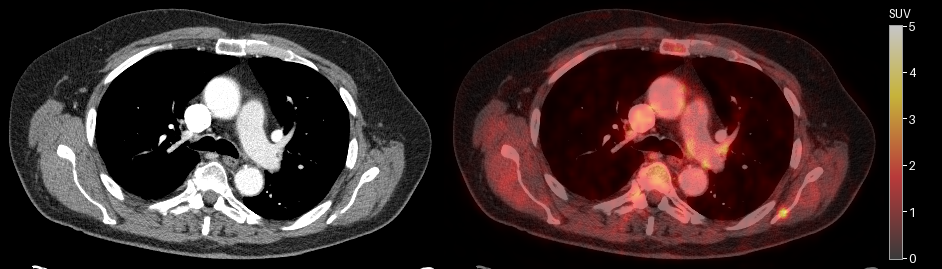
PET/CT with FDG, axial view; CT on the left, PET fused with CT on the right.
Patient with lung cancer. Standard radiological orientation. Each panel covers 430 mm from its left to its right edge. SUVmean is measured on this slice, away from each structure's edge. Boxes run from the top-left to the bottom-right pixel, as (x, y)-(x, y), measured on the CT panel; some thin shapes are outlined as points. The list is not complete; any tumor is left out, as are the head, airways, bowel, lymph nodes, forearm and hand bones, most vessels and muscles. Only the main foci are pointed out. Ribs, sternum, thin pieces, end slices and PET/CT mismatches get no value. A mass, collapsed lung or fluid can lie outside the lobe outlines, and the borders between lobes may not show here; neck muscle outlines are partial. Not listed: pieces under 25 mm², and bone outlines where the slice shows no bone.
Thoracic level.
Anatomy and uptake:
Lower lobe of the left lung: (243, 172)-(328, 219); mean SUV 0.5
Lower lobe of the right lung: outline (198, 158) (182, 182) (160, 197) (144, 199) (118, 182) (180, 169); mean SUV 0.5
Upper lobe of the left lung: (249, 57)-(348, 188); mean SUV 0.5
Upper lobe of the right lung: (95, 49)-(237, 180); mean SUV 0.4
Aorta: (204, 77)-(239, 117) and (234, 166)-(262, 196); mean SUV 1.6
Pulmonary artery: (237, 98)-(279, 168); mean SUV 1.6
Left paraspinal muscles: (212, 215)-(248, 237); mean SUV 0.6
Right paraspinal muscles: (166, 211)-(200, 234); mean SUV 0.9
Left scapula: outline (373, 167) (378, 169) (376, 175) (358, 188) (352, 203) (343, 212) (327, 222) (332, 215) (349, 203) (362, 175)
Right scapula: outline (60, 145) (68, 147) (74, 154) (76, 178) (81, 188) (92, 200) (102, 206) (114, 223) (104, 222) (101, 209) (80, 190) (74, 180) (72, 163) (57, 152)
Sternum: (215, 39)-(247, 55)
Vertebrae (parts of two levels): (194, 163)-(228, 193) and (172, 194)-(202, 213) and (214, 197)-(243, 222) and (201, 218)-(208, 234); mean SUV 2.5
Right ribs: outline (163, 45) (171, 45) (171, 47) (166, 45) (165, 48) (157, 48) (144, 54) (133, 64) (127, 65) (116, 76) (106, 80) (109, 74) (122, 65) (124, 61) (146, 49) and (87, 108)-(96, 144) and (101, 174)-(120, 197) and outline (190, 181) (194, 192) (184, 201) (169, 207) (165, 214) (156, 208) (149, 207) (177, 197) (185, 191)
Left ribs: (288, 52)-(316, 68) and (340, 88)-(354, 113) and (348, 138)-(356, 167) and outline (228, 190) (237, 201) (261, 218) (262, 222) (247, 222) (246, 218) (226, 199) (225, 193) and outline (326, 202) (330, 202) (330, 205) (324, 213) (321, 213) (313, 221) (302, 227) (284, 228) (296, 225) (304, 215)